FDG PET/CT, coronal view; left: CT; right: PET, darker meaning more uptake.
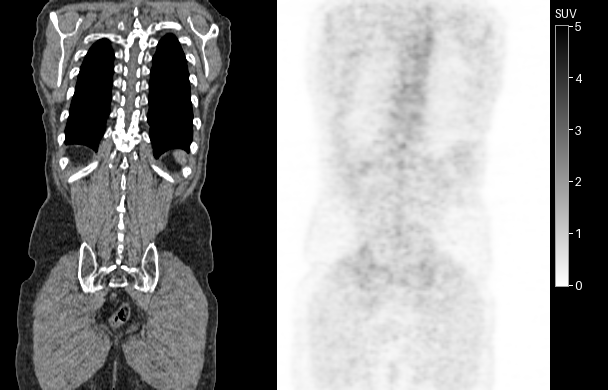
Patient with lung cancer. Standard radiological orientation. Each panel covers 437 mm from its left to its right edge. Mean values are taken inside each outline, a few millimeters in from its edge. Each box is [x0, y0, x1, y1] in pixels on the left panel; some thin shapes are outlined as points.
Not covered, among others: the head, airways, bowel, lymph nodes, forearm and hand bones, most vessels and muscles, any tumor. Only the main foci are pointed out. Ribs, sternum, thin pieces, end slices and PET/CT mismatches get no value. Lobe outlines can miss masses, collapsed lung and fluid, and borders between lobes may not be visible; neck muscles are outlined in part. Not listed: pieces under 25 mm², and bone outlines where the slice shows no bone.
The plane lies in the back part of the trunk.
The left lower lobe is at [147, 36, 191, 156], SUVmean about 0.4. Right lower lobe, [65, 49, 113, 147], SUVmean about 0.5. Right upper lobe at [86, 39, 109, 55]. Spleen at [173, 150, 185, 164]. Left deep back muscles, [125, 148, 169, 265] and [139, 6, 157, 27], SUVmean about 0.7. Right deep back muscles [73, 146, 120, 265] and [114, 7, 133, 33]: SUVmean about 0.7. The left gluteus maximus is at [125, 253, 204, 389], SUVmean about 0.6. Right gluteus maximus [35, 251, 106, 389]: SUVmean about 0.6. Left ilium, [141, 244, 157, 290], SUVmean about 1.2. Right ilium [78, 242, 95, 291]: SUVmean about 1.2. Sacrum outline 120,266 136,268 145,279 146,291 135,288 135,277 131,273 127,273 and outline 113,264 115,266 114,269 111,269 108,273 104,273 100,277 99,284 101,288 90,291 92,288 90,284 92,276 97,274 100,268 108,268 and [109, 276, 127, 286] and [116, 259, 119, 263]: SUVmean about 1.0. Left scapula, outline 189,19 193,29 202,36 208,33 212,24 215,24 217,28 216,35 208,38 203,47 207,64 206,76 202,39 191,29, SUVmean about 0.9. The right scapula is at outline 51,11 55,13 58,29 62,34 74,32 76,22 79,21 75,33 63,37 63,57 58,85 57,77 62,49 60,36 50,18. Vertebrae (parts of 16 levels), [134, 7, 136, 16] and [134, 19, 139, 27] and [118, 22, 122, 29] and [127, 22, 156, 40] and [120, 39, 133, 50] and [139, 39, 147, 50] and [123, 51, 128, 61] and [139, 52, 142, 63] and [123, 67, 126, 74] and [137, 69, 139, 76] and [122, 81, 124, 89] and [136, 82, 138, 91] and [120, 97, 124, 104] and [135, 97, 138, 106] and [115, 109, 124, 130] and [130, 111, 138, 132] and [111, 127, 140, 151] and [111, 150, 114, 158] and [134, 152, 136, 158] and [120, 157, 127, 168] and [120, 174, 124, 188] and [117, 197, 124, 211] and [118, 214, 122, 228] and [118, 234, 122, 239] and [117, 246, 122, 252], SUVmean about 1.4. Right ribs: [84, 34, 120, 42] and [75, 51, 86, 61] and [115, 51, 122, 57] and [115, 64, 122, 72] and [70, 67, 78, 78] and [114, 77, 120, 87] and [67, 88, 73, 98] and [114, 92, 119, 100] and [111, 109, 115, 115] and [60, 111, 67, 121] and [104, 127, 111, 138] and [58, 133, 64, 143] and [60, 157, 67, 168] and outline 90,163 94,163 94,166 91,170 83,173 82,175 79,175 78,177 75,177 74,179 69,179 72,174 80,171. Left ribs at [156, 22, 179, 29] and [178, 37, 190, 44] and [148, 39, 156, 46] and [144, 52, 150, 63] and [186, 54, 193, 65] and [142, 64, 148, 74] and [189, 75, 195, 85] and [140, 81, 146, 89] and [140, 94, 146, 104] and [191, 96, 196, 106] and [140, 111, 145, 119] and [192, 118, 199, 128] and [142, 133, 149, 141] and [191, 142, 195, 153] and [183, 167, 190, 175] and [154, 167, 171, 179].